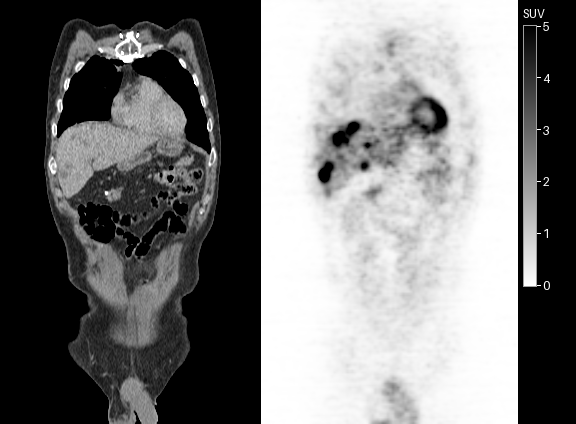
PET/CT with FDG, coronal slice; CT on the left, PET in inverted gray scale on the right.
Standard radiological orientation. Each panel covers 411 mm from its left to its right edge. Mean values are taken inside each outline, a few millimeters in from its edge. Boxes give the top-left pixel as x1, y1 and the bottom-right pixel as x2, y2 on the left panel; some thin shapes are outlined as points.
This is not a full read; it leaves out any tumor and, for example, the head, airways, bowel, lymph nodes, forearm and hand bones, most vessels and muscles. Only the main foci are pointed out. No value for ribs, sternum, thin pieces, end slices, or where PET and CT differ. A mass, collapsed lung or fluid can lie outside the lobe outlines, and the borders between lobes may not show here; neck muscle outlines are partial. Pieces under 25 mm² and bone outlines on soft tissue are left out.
The plane lies in the front part of the trunk.
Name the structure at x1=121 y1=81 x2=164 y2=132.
Right ventricle, mean SUV 1.9, similar to the liver.
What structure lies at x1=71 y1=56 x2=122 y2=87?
Upper lobe of the right lung, mean SUV 0.8, below the liver.
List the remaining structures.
Stomach with its contents: x1=156 y1=139 x2=182 y2=157 and x1=117 y1=152 x2=150 y2=172; mean SUV 1.9, similar to the liver
Middle lobe of the right lung: x1=58 y1=83 x2=117 y2=134; mean SUV 0.9, below the liver
Upper lobe of the left lung: outline 159,51 171,54 180,67 185,69 191,77 204,113 209,144 208,151 202,145 191,142 187,138 190,118 187,105 183,99 177,95 176,97 170,91 168,93 155,78 140,74 134,68 135,60 150,58; mean SUV 0.6, well below the liver
Right ribs: x1=76 y1=62 x2=83 y2=70 and x1=64 y1=79 x2=69 y2=89 and x1=58 y1=99 x2=61 y2=112 and x1=51 y1=124 x2=56 y2=134 and x1=48 y1=158 x2=55 y2=173
Sternum: x1=115 y1=32 x2=141 y2=61
Left ribs: x1=179 y1=58 x2=185 y2=68 and x1=192 y1=75 x2=197 y2=85 and x1=201 y1=96 x2=204 y2=106 and x1=207 y1=118 x2=211 y2=130 and x1=209 y1=148 x2=214 y2=164
Left ventricle: x1=157 y1=103 x2=182 y2=132; mean SUV 3.6, above the liver
Heart muscle: outline 164,96 177,101 185,113 185,128 179,136 166,136 151,125 149,117 151,105 154,101; mean SUV 3.9, above the liver
Liver: outline 85,122 97,122 112,128 122,129 123,131 132,131 131,134 138,137 137,142 134,144 135,146 139,146 142,143 140,140 142,133 156,137 157,140 133,157 115,162 108,168 107,159 102,158 97,163 99,170 95,170 84,185 67,198 63,194 60,184 66,184 70,179 70,173 74,165 72,160 65,158 58,168 56,150 63,131; mean SUV 2.0
Right atrium: x1=109 y1=92 x2=122 y2=121; mean SUV 1.5, below the liver
There is also increased uptake at x1=71 y1=122 x2=98 y2=145, x1=57 y1=161 x2=72 y2=181 and x1=100 y1=161 x2=106 y2=168 (brightest of these: peak above the display maximum of SUV 5).